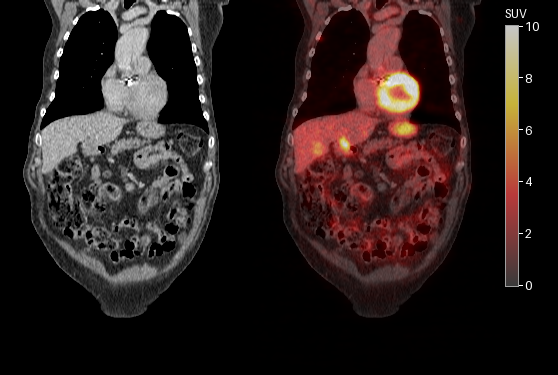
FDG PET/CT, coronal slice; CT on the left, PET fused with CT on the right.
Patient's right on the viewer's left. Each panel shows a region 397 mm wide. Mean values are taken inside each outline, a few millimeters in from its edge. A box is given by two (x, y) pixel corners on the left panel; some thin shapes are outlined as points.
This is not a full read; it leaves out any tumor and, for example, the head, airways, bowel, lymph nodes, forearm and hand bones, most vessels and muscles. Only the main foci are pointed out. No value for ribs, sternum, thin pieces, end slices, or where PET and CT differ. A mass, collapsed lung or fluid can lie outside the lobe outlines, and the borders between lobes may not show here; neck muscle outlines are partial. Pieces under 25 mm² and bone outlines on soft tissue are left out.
The plane lies in the middle of the trunk.
| Structure | Location | Uptake |
|---|---|---|
| liver | (42, 112)-(126, 173) | SUVmean about 3.0 |
| left lower lobe | (188, 118)-(207, 132) and (159, 118)-(165, 121) | - |
| right middle lobe | (40, 64)-(107, 126) | SUVmean about 0.6 |
| left upper lobe | (148, 11)-(202, 121) | SUVmean about 0.5 |
| right upper lobe | (59, 9)-(116, 65) | SUVmean about 0.4 |
| pancreas | (110, 139)-(149, 155) | SUVmean about 1.9 |
| stomach | (136, 122)-(165, 138) | SUVmean about 5.5 |
| myocardium | outline (147, 71) (148, 73) (159, 75) (166, 81) (168, 100) (163, 110) (155, 117) (143, 119) (142, 117) (136, 117) (128, 110) (127, 101) (131, 84) (136, 81) (139, 75) | SUVmean about 7.4 |
| right atrium | (98, 64)-(122, 111) | SUVmean about 2.1 |
| left ventricle | (134, 79)-(162, 111) | SUVmean about 7.2 |
| right ventricle | (122, 82)-(130, 108) | - |
| aorta | (114, 28)-(147, 72) | SUVmean about 2.0 |
| main pulmonary artery | (134, 56)-(150, 74) | SUVmean about 2.0 |
| right ribs | (86, 6)-(98, 10) and (73, 17)-(77, 23) and (63, 32)-(68, 38) and (57, 49)-(62, 55) and (54, 71)-(58, 78) and (50, 92)-(54, 100) and (40, 109)-(44, 115) and (36, 135)-(39, 143) | - |
| left ribs | (167, 11)-(178, 16) and (188, 28)-(190, 35) and (192, 43)-(194, 51) and (194, 56)-(199, 65) and (197, 75)-(201, 83) and (199, 96)-(203, 102) and (203, 111)-(208, 119) and (209, 137)-(213, 147) | - |
Further areas of uptake in the abdomen or pelvis: (60, 142)-(70, 155) and (86, 135)-(97, 149); highest among them: peak over SUV 10, where the scale ends.